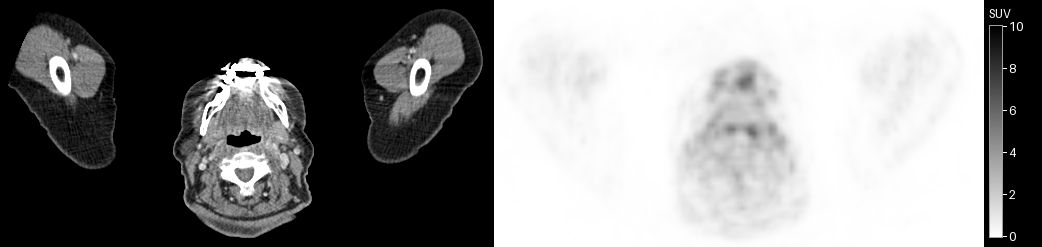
[18F]FDG PET/CT, axial slice; left: CT; right: PET, darker meaning more uptake.
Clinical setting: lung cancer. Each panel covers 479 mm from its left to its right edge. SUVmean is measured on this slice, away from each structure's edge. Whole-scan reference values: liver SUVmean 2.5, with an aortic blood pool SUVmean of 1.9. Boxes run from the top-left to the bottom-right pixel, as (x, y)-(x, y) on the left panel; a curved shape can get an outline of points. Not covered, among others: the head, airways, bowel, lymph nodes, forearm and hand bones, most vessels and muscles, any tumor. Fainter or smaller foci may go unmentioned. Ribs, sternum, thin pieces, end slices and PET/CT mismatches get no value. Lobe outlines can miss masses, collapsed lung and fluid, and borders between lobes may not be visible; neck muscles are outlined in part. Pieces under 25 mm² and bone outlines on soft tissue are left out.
Level of the upper cervical spine.
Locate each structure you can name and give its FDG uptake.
The left humerus is at (410, 58)-(430, 96), SUVmean about 0.7. Right humerus, (49, 56)-(70, 94), SUVmean about 0.8. The cervical vertebra is at (220, 152)-(270, 194), SUVmean about 1.9.
A focus of increased uptake lies at the level of the upper neck, near the midline, in front of the spine, at (229, 124)-(266, 140); peak SUV 5.8 in this picture. Focal uptake at the level of the upper neck, over 4 cm in front of the spine, near the midline, at (241, 71)-(260, 90): peak SUV 5.7 in this picture.